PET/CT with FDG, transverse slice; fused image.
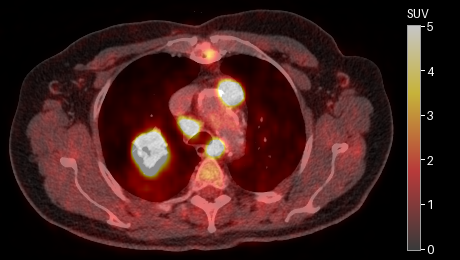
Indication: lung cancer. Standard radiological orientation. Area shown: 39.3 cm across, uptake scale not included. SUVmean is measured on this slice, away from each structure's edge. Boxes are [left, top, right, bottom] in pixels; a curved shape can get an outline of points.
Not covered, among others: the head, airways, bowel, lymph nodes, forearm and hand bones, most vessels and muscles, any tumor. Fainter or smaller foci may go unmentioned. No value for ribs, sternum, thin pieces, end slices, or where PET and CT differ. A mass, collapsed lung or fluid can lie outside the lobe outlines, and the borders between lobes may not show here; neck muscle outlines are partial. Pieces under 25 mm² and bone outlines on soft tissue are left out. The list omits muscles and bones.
The slice passes through the chest.
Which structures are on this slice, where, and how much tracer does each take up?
| Structure | Location | Uptake |
|---|---|---|
| left lower lobe | [247, 188, 265, 190] | - |
| left upper lobe | [221, 56, 305, 190] | SUVmean 0.7 |
| right upper lobe | [99, 54, 199, 200] | SUVmean 0.7 |
| aorta | [200, 91, 242, 150] | SUVmean 1.6 |
A focus of increased uptake lies in the chest, left of the midline, next to the left upper lobe and the aorta, at [217, 79, 244, 106]; peak above SUV 5, the top of the scale. Focal uptake in the chest, near the midline, next to the spine and the aorta, at [205, 138, 223, 158]: peak above SUV 5, the top of the scale. Focal uptake in the right lung field, in or next to the right upper lobe, at [131, 129, 169, 177]: peak above SUV 5, the top of the scale. Focal uptake in the chest, right of the midline, next to the right upper lobe, at [177, 116, 200, 137]: peak above SUV 5, the top of the scale.